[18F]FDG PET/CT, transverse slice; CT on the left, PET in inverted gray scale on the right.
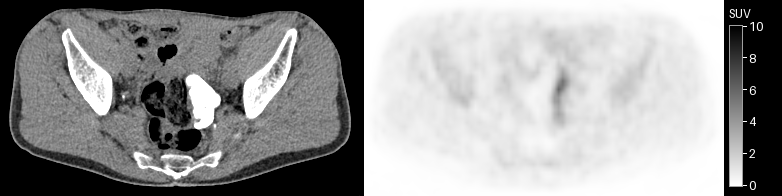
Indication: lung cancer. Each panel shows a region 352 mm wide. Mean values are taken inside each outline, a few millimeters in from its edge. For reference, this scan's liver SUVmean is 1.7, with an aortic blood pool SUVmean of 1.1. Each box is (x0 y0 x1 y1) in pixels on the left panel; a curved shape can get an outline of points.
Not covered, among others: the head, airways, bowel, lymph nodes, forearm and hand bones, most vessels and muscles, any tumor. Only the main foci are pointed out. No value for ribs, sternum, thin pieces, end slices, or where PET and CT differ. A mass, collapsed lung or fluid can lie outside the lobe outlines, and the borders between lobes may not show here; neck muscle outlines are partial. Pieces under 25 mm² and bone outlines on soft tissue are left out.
Pelvic level.
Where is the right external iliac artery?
At (111 27 129 46).
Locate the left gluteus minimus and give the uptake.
Outline 303,35 313,38 306,69 281,100 271,103 293,69 297,42; SUVmean about 0.9.
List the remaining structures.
Right external iliac vein: (122 47 133 75)
Right gluteus minimus: outline 48,30 58,35 65,72 84,99 85,106 63,92 51,71 46,54; SUVmean about 1.1
Left iliac artery: (225 53 235 68)
Right ilium: (62 29 112 114); SUVmean about 1.8
Sacrum: (134 152 219 178); SUVmean about 1.1
Right gluteus medius: (22 38 92 124); SUVmean about 0.8
Right gluteus maximus: (23 110 136 174); SUVmean about 0.7
Right iliopsoas: (63 15 121 71); SUVmean about 0.9
Left gluteus medius: (263 38 333 124); SUVmean about 0.9
Left iliopsoas: (236 16 290 74); SUVmean about 0.9
Left external iliac vein: (222 69 236 88); SUVmean about 0.8, below the liver
Left gluteus maximus: outline 330,105 335,116 335,132 326,140 270,152 235,171 223,172 220,169 220,161 256,133 295,124; SUVmean about 0.7
Left ilium: (243 29 296 117); SUVmean about 1.8
There is also increased uptake at (192 77 202 96) (peak SUV 5.9 in this picture), outside the named organs.